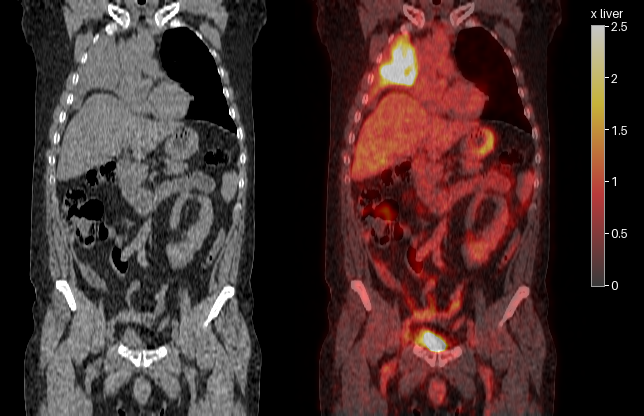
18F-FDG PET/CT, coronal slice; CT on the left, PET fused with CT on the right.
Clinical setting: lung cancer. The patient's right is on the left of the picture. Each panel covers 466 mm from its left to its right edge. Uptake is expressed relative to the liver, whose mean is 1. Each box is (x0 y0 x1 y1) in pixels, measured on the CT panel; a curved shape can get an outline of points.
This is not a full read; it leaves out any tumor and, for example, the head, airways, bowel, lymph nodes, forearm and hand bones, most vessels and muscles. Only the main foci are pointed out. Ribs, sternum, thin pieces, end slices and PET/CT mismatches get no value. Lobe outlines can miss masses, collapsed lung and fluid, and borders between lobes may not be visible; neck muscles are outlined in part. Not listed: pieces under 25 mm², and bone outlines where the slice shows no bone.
The plane lies in the middle of the trunk.
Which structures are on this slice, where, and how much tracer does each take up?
Anatomy and uptake:
- Urinary bladder: (123 328 144 349); peak over 2.5 x liver, where the scale ends
- Liver: (56 94 182 180); mean uptake on this slice 1.0 times the whole liver's mean
- Left lower lobe: (188 84 236 130); mean uptake 0.2 times the liver's
- Right middle lobe: (81 72 89 87) and (100 38 113 46)
- Left upper lobe: (161 28 220 102); mean uptake 0.2 times the liver's
- Pancreas: (120 166 147 202) and (165 160 187 174); mean uptake 0.7 times the liver's
- Spleen: (221 172 237 199); mean uptake 0.6 times the liver's
- Stomach: (165 125 198 162); mean uptake 0.9 times the liver's
- Right thyroid lobe: (131 6 139 15)
- Myocardium: outline 161,81 174,81 175,84 181,84 181,87 189,94 190,105 182,118 176,118 175,121 163,121 162,118 156,118 152,112 151,106 154,106 158,113 166,113 167,116 172,116 173,113 180,112 184,102 182,94 178,90 173,90 172,87 159,87
- Left atrium: (150 91 157 99)
- Right atrium: (117 84 148 115); mean uptake 0.8 times the liver's
- Left ventricle: (152 88 183 115); mean uptake 0.8 times the liver's
- Aorta: (124 38 154 90) and (137 219 150 240); mean uptake 0.8 times the liver's
- Left common iliac artery: (137 244 146 265)
- Left external iliac artery: (172 319 177 327)
- Right iliac artery: (122 241 138 259)
- Right external iliac artery: (108 319 115 324)
- Left external iliac or femoral vein: (172 328 178 343)
- Right external iliac or femoral vein: (106 325 113 340)
- Portal and splenic vein: (163 169 166 174)
- Pulmonary artery: (142 63 157 74); mean uptake 0.9 times the liver's
- Left gluteus medius: (230 316 239 327)
- Left gluteus minimus: (217 303 230 331)
- Right gluteus minimus: (59 297 65 315)
- Left iliopsoas: (180 294 217 371); mean uptake 0.3 times the liver's
- Right iliopsoas: (70 291 105 362); mean uptake 0.4 times the liver's
- Left pubic bone: (143 347 165 365); mean uptake 0.8 times the liver's
- Left ilium: outline 224,288 233,288 233,293 231,296 226,297 217,315 209,318 213,307 216,306 216,300; mean uptake 0.6 times the liver's
- Right pubic bone: (119 347 140 365); mean uptake 0.6 times the liver's
- Right ilium: (56 282 75 309); mean uptake 0.8 times the liver's
- Left clavicle: (155 3 179 27); mean uptake 0.4 times the liver's
- Right clavicle: (108 6 129 27); mean uptake 0.7 times the liver's
- Right ribs: (94 34 97 43) and (82 53 86 62) and (73 75 77 83) and (67 94 72 102) and (60 113 64 121) and (54 134 58 143) and (49 156 53 162) and (50 175 54 184)
- Left ribs: (177 22 180 27) and (196 31 201 40) and (210 50 215 55) and (218 69 223 74) and (223 88 228 96) and (229 109 234 118) and (237 128 242 140) and (240 153 245 162) and (239 178 243 187)
Increased uptake in the chest, right of the midline covers (84 34 121 87) (peak over 2.5 x liver, where the scale ends).